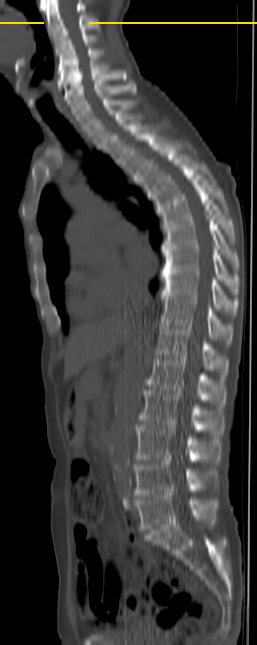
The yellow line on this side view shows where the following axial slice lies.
The slice is at C2.
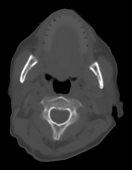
Transverse CT slice, bone window.
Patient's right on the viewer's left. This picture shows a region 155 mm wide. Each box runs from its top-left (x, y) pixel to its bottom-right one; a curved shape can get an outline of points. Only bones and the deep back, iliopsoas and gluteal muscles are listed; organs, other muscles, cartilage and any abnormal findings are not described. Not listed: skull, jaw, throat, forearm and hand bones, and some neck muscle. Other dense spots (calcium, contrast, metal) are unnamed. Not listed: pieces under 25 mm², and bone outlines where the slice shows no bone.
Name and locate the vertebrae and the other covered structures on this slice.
C2 vertebra: (41, 97) to (81, 139)